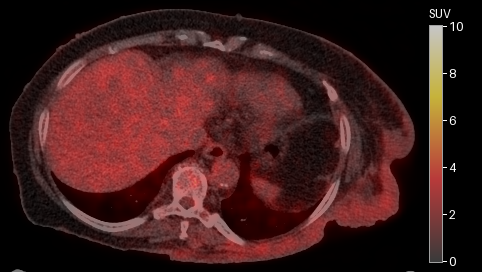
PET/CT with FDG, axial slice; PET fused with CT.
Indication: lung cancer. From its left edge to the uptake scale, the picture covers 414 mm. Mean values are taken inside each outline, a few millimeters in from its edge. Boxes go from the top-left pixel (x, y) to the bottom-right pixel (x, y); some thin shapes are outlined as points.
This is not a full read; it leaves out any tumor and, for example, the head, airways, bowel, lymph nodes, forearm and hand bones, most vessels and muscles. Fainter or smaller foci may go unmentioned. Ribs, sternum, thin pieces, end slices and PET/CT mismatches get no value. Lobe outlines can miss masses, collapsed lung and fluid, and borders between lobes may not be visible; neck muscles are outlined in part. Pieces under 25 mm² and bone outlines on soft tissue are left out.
Level of the lung bases and upper abdomen.
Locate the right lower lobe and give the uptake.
Outline (188, 151) (193, 153) (172, 164) (163, 174) (153, 192) (153, 199) (137, 215) (120, 221) (106, 221) (89, 215) (58, 187) (57, 180) (81, 193) (119, 193) (150, 176) (150, 172) (155, 171) (153, 168) (161, 168) (163, 174) (163, 164); SUVmean 1.1.
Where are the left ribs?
At (323, 80) to (336, 99) and (340, 116) to (350, 150) and outline (338, 179) (339, 184) (330, 204) (325, 208) (324, 212) (309, 222) (312, 219) (312, 214) and outline (213, 213) (245, 242) (240, 244) (232, 241) (220, 232) (215, 226) (212, 217).
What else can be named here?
Liver: (46, 51) to (228, 192); SUVmean 2.7
Stomach: (257, 151) to (276, 165)
Inferior vena cava: (175, 125) to (205, 152); SUVmean 2.2
Myocardium: (254, 105) to (285, 138)
Aorta: (211, 157) to (239, 187); SUVmean 2.2
Left lower lobe: outline (243, 154) (248, 160) (251, 190) (263, 206) (288, 214) (313, 210) (310, 215) (287, 232) (268, 238) (246, 238) (234, 232) (224, 219) (221, 202) (237, 187); SUVmean 1.2
Right ventricle: (232, 76) to (294, 107); SUVmean 1.5
Spleen: (252, 179) to (280, 201)
Vertebrae (parts of two levels): (154, 166) to (213, 227) and (180, 222) to (187, 238); SUVmean 2.4
Left deep back muscles: (189, 222) to (223, 247); SUVmean 1.7
Right ribs: (58, 62) to (83, 84) and (40, 109) to (48, 144) and outline (61, 197) (77, 210) (101, 222) (120, 223) (147, 216) (144, 221) (126, 229) (104, 230) (75, 215)
Sternum: (202, 37) to (228, 50)
Right deep back muscles: (143, 217) to (179, 236); SUVmean 1.3